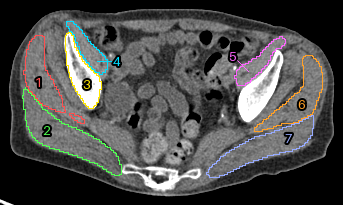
CT, axial slice, soft-tissue window.
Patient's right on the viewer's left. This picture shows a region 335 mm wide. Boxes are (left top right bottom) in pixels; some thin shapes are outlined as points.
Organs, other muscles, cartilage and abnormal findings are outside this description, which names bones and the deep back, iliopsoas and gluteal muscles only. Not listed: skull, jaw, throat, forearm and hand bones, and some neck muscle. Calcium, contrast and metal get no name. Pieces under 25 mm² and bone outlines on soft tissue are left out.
The slice passes through the pelvis.
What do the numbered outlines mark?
1: right gluteus medius
2: right gluteus maximus
3: right ilium
4: right iliopsoas
5: left iliopsoas
6: left gluteus medius
7: left gluteus maximus
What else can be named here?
Left ilium: (239 50 282 120)
Sacrum: (123 164 199 189)
Left gluteus minimus: outline 291,53 298,56 295,83 281,102 265,114 282,80 286,58
Right gluteus minimus: (48 32 78 102)